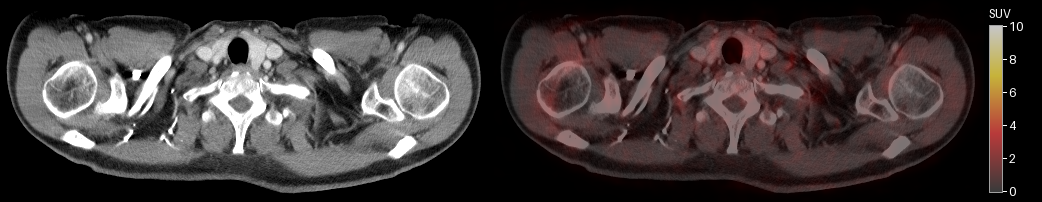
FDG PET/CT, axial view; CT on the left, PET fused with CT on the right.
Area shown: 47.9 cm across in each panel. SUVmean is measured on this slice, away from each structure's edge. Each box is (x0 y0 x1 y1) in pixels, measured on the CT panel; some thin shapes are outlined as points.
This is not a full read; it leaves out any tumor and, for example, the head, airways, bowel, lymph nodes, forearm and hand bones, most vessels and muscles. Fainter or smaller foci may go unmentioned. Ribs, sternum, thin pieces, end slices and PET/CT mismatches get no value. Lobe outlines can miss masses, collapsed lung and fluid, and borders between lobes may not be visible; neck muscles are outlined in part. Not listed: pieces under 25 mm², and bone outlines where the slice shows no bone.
Level of the thoracic inlet.
The left thyroid lobe is at (246 34 266 69), SUVmean about 1.5. Right thyroid lobe (212 36 232 57): SUVmean about 1.5. The left deep back muscles are at (248 121 279 150), SUVmean about 0.5. Right deep back muscles (204 116 231 146): SUVmean about 0.6. Left clavicle, (314 49 336 75), SUVmean about 0.6. The right clavicle is at outline 165,57 169,58 169,65 153,93 137,112 126,115 155,65, SUVmean about 0.7. Left humerus, (394 64 449 119), SUVmean about 0.4. The right humerus is at (43 60 96 118), SUVmean about 0.7. The left scapula is at (362 83 404 121) and (390 136 417 157), SUVmean about 0.5. Right scapula (94 76 127 115) and (62 130 92 147): SUVmean about 0.8. Vertebrae (parts of two levels), outline 246,81 257,82 265,107 245,128 242,152 234,152 237,143 234,124 209,99 220,93 224,82 and (266 110 280 124) and (203 111 213 121), SUVmean about 0.8. Right rib: (184 84 215 100). The left rib is at (265 85 308 97).